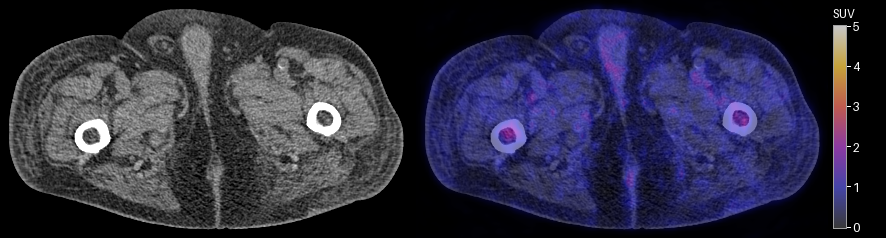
18F-FDG PET/CT, axial view; CT on the left, PET fused with CT on the right.
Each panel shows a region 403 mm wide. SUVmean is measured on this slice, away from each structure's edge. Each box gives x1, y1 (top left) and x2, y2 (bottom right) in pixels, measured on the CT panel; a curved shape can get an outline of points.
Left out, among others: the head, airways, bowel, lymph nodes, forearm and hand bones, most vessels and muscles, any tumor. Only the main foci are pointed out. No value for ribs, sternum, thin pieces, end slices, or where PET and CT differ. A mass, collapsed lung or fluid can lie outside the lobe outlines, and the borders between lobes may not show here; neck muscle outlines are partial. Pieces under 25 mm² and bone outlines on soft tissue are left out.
Upper thighs.
[{"structure": "left gluteus maximus", "location": "x1=275 y1=149 x2=348 y2=199", "uptake": "SUVmean about 0.7"}, {"structure": "right gluteus maximus", "location": "x1=87 y1=165 x2=174 y2=208", "uptake": "SUVmean about 0.5"}, {"structure": "left femur", "location": "x1=306 y1=102 x2=340 y2=135", "uptake": "SUVmean about 1.3"}, {"structure": "right femur", "location": "x1=75 y1=119 x2=110 y2=153", "uptake": "SUVmean about 1.3"}]